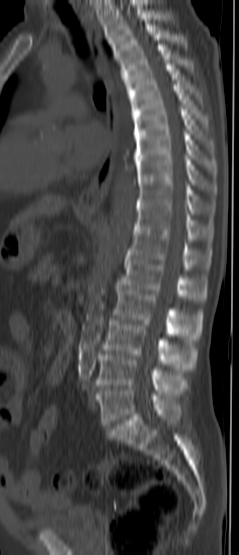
CT, side view through the middle of the spine, bone window.
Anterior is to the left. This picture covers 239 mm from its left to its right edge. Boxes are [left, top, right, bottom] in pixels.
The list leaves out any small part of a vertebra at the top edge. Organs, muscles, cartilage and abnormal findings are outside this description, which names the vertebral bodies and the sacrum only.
The vertebral bodies shown are:
T1: [96, 0, 114, 15] (cut by the top edge)
T2: [103, 15, 126, 35]
T3: [111, 33, 134, 51]
T4: [119, 49, 145, 71]
T5: [125, 70, 154, 91]
T6: [131, 90, 162, 111]
T7: [135, 110, 167, 134]
T8: [136, 135, 171, 154]
T9: [137, 158, 172, 179]
T10: [139, 180, 172, 204]
T11: [137, 205, 170, 230]
T12: [132, 235, 168, 259]
L1: [123, 265, 162, 289]
L2: [116, 290, 154, 319]
L3: [105, 320, 144, 354]
L4: [98, 355, 136, 384]
L5: [100, 390, 134, 421]
Sacrum and coccyx: [108, 415, 204, 544]